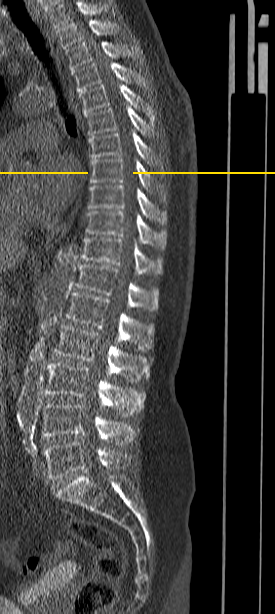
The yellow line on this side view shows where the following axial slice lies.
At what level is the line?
The line crosses the T8 vertebral body.
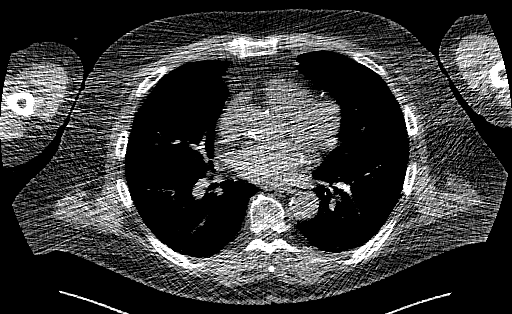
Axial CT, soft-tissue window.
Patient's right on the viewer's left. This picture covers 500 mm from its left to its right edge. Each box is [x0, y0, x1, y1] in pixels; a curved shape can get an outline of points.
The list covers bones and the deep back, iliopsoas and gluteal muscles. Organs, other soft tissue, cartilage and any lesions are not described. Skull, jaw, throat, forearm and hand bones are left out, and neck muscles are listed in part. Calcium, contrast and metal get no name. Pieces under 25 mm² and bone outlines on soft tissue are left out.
Structures:
- T8 vertebra: [251, 196, 283, 232] and [246, 239, 296, 253]
- Left 5th rib: [354, 55, 382, 73]
- Left 6th rib: [405, 107, 416, 133]
- Left 7th rib: [404, 164, 415, 194]
- Left 8th rib: outline 392,220 394,221 390,232 374,250 360,260 346,262 353,259 355,253
- Right 5th rib: [137, 68, 166, 93]
- Right 6th rib: [116, 131, 127, 155]
- Right 7th rib: [117, 180, 130, 205]
- Right 8th rib: outline 150,236 184,257 191,266 183,266 170,260 157,250
- Sternum: [241, 39, 276, 55]
- Left humerus: [489, 62, 507, 88]
- Right humerus: [6, 92, 34, 115]
- Left deep back muscles: [276, 252, 319, 277]
- Right deep back muscles: [219, 252, 265, 277]